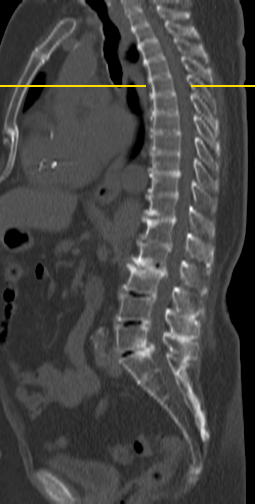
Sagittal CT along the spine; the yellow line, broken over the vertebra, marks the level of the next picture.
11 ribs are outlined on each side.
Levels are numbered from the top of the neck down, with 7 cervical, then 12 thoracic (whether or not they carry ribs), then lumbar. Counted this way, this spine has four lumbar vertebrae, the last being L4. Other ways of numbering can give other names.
The slice is at T5.
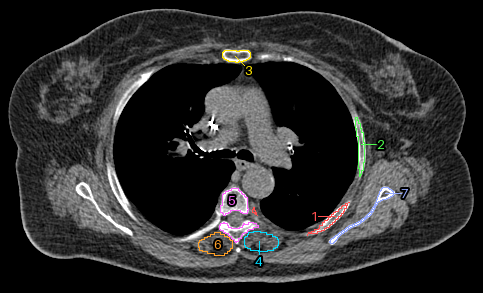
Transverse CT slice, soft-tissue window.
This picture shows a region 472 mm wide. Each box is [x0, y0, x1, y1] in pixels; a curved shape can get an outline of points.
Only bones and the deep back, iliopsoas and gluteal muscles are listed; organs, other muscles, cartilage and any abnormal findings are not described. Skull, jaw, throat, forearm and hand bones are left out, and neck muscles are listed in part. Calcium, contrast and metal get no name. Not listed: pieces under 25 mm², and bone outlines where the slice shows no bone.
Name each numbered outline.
1: left 5th rib
2: left 4th rib
3: sternum
4: left deep back muscles
5: T5 vertebra
6: right deep back muscles
7: left scapula
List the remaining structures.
Right 4th rib: [114, 74, 149, 119]
Right 5th rib: outline 108,166 112,168 124,198 129,203 130,213 135,219 131,218 117,199 108,178
Right 6th rib: [200, 210, 219, 235] and [187, 232, 198, 238]
Right scapula: outline 80,183 85,183 89,187 98,207 106,215 129,229 131,233 116,226 102,215 89,199 80,195 76,190 76,186